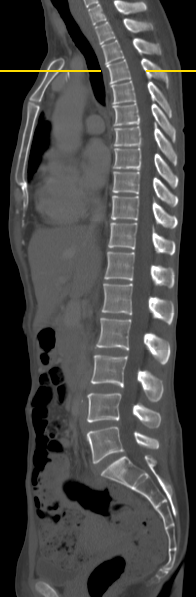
Sagittal CT along the spine; the yellow line, broken over the vertebra, marks the level of the next picture.
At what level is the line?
Level: T4.
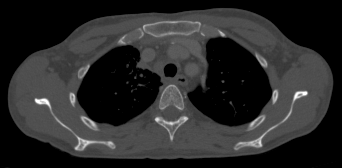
Transverse CT slice, bone window.
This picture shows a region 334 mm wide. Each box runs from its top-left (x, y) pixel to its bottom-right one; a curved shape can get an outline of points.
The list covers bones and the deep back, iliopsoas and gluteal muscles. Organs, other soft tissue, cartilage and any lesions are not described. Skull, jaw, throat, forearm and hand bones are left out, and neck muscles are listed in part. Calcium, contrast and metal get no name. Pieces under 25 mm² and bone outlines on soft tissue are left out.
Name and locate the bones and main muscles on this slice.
The T4 vertebra is at (159, 85) to (184, 109) and outline (184, 116) (187, 119) (175, 130) (172, 140) (170, 140) (168, 131) (154, 119) (154, 117) (160, 117) (168, 122) (173, 122). Left 2nd rib: (256, 54) to (266, 66). The left 3rd rib is at (272, 91) to (277, 103). The left 4th rib is at (247, 115) to (264, 129). The right 1st rib is at (118, 39) to (124, 44). Right 2nd rib at (77, 66) to (89, 78). The right 3rd rib is at (69, 93) to (75, 104). The right 4th rib is at (81, 116) to (98, 130). The sternum is at (143, 20) to (200, 37). The left scapula is at outline (299, 90) (305, 90) (307, 94) (294, 102) (286, 120) (262, 138) (261, 146) (246, 146) (239, 149) (234, 147) (240, 141) (257, 138) (281, 121) (290, 109) (294, 93). Right scapula at outline (42, 97) (49, 101) (56, 117) (77, 135) (90, 140) (109, 140) (114, 147) (90, 144) (81, 150) (76, 149) (75, 136) (53, 117) (45, 105) (35, 102) (35, 98). Left deep back muscles: (178, 122) to (206, 144). Right deep back muscles: (136, 124) to (167, 144).